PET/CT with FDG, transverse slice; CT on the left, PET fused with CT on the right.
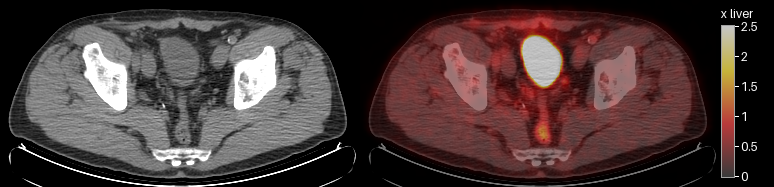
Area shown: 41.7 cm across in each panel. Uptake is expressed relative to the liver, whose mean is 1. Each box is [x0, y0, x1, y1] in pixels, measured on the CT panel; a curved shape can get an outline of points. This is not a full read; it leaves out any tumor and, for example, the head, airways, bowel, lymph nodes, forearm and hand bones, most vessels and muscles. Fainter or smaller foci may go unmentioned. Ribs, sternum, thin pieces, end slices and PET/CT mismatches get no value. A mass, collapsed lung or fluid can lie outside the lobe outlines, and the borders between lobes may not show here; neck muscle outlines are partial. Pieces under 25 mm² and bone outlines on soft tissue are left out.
Pelvis.
Anatomy and uptake:
Urinary bladder: [161, 38, 198, 78]; peak above 2.5 times the liver's mean, the top of the scale
Left iliac artery: [227, 36, 236, 44]
Right iliac artery: [133, 53, 139, 70]
Left iliac vein: [212, 46, 228, 67]; mean uptake 0.5 times the liver's
Right iliac vein: [142, 56, 154, 76]
Left gluteus maximus: [211, 112, 324, 165]; mean uptake 0.3 times the liver's
Right gluteus maximus: [32, 111, 152, 167]; mean uptake 0.3 times the liver's
Left gluteus medius: [260, 53, 327, 117]; mean uptake 0.3 times the liver's
Right gluteus medius: [28, 59, 79, 116]; mean uptake 0.4 times the liver's
Left gluteus minimus: outline 289,48 296,54 291,83 277,100 263,105 277,82 284,53; mean uptake 0.3 times the liver's
Right gluteus minimus: outline 64,51 70,51 75,56 80,75 104,105 82,98 70,87 62,67 61,55; mean uptake 0.4 times the liver's
Left iliopsoas: [231, 28, 285, 59]; mean uptake 0.3 times the liver's
Right iliopsoas: [75, 28, 129, 64]; mean uptake 0.4 times the liver's
Left ilium and acetabulum: [234, 47, 275, 109]; mean uptake 0.3 times the liver's
Right ilium: [83, 43, 126, 110]; mean uptake 0.4 times the liver's
Sacrum: [153, 149, 210, 165]